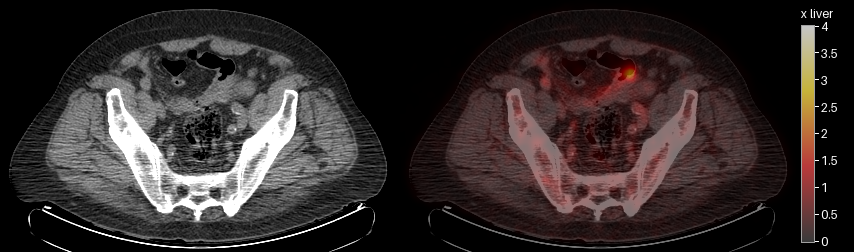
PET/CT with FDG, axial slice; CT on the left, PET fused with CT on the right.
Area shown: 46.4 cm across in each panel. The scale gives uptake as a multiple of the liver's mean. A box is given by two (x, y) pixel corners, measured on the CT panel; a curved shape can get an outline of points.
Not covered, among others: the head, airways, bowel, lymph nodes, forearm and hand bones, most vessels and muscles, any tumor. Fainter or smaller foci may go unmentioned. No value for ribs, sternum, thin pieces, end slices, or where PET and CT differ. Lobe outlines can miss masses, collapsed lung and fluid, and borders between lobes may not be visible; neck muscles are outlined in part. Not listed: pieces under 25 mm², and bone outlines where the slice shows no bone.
The slice passes through the pelvis.
Anatomy and uptake:
- Left iliac artery: (232, 104)-(244, 114)
- Right iliac artery: (140, 78)-(150, 90)
- Left iliac vein: (236, 112)-(246, 129)
- Right iliac vein: (155, 101)-(164, 118)
- Left deep back muscles: (204, 209)-(222, 222)
- Right deep back muscles: (172, 207)-(191, 221); mean uptake 0.3 times the liver's
- Left gluteus maximus: outline (320, 178) (328, 179) (297, 204) (257, 217) (245, 216) (249, 208) (262, 200); mean uptake 0.2 times the liver's
- Right gluteus maximus: outline (62, 170) (88, 175) (125, 191) (142, 200) (150, 215) (144, 219) (139, 218) (69, 189) (59, 176); mean uptake 0.2 times the liver's
- Left gluteus medius: (269, 100)-(352, 186); mean uptake 0.2 times the liver's
- Right gluteus medius: (51, 102)-(130, 181); mean uptake 0.2 times the liver's
- Left gluteus minimus: (280, 95)-(315, 156); mean uptake 0.2 times the liver's
- Right gluteus minimus: (87, 96)-(121, 157); mean uptake 0.3 times the liver's
- Left iliopsoas: (247, 75)-(297, 127); mean uptake 0.2 times the liver's
- Right iliopsoas: (99, 77)-(154, 128); mean uptake 0.3 times the liver's
- Left ilium: outline (287, 90) (292, 90) (297, 95) (293, 132) (275, 155) (251, 195) (230, 214) (228, 208) (237, 197) (240, 187) (244, 145) (278, 113); mean uptake 0.4 times the liver's
- Right ilium: outline (113, 89) (119, 91) (125, 111) (153, 147) (157, 181) (161, 198) (170, 211) (168, 212) (159, 211) (150, 202) (124, 153) (111, 137) (107, 94); mean uptake 0.5 times the liver's
- Sacrum: outline (155, 149) (174, 174) (194, 177) (229, 172) (243, 152) (239, 187) (227, 212) (221, 204) (209, 205) (200, 211) (196, 219) (196, 211) (188, 206) (180, 204) (170, 208) (158, 180); mean uptake 0.5 times the liver's
There is also increased uptake at (226, 70)-(233, 77) (peak uptake 2.5 times the liver's mean).